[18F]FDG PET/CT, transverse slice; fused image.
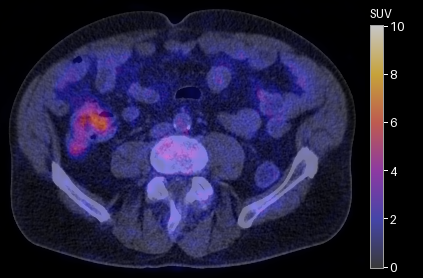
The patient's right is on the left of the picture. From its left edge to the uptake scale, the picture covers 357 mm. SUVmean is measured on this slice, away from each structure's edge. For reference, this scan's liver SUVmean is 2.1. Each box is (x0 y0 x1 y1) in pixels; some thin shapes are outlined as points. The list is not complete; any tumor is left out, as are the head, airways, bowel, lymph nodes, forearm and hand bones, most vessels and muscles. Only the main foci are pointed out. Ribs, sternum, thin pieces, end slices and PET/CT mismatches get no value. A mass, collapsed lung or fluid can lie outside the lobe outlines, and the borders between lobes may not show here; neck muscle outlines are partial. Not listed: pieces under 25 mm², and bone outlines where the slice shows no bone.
Level of the iliac crests.
Structures:
Aorta: (173 112 190 128); SUVmean about 2.4, similar to the liver
Inferior vena cava: (151 121 170 134)
Left deep back muscles: (183 211 235 254); SUVmean about 0.8
Right deep back muscles: (116 200 167 250); SUVmean about 0.8
Left gluteus medius: (257 181 309 224); SUVmean about 1.0
Right gluteus medius: outline 56,192 67,195 89,215 90,219 86,221 66,210 56,199
Left psoas: (205 134 242 177); SUVmean about 1.2
Right psoas: (113 141 149 176); SUVmean about 1.2
Left ilium: outline 300,146 307,146 316,155 313,176 304,177 259,211 249,227 240,227 237,220 242,209 266,197 284,182; SUVmean about 1.1
Right ilium: outline 53,161 58,161 59,167 79,191 109,212 110,221 100,222 54,182 51,177; SUVmean about 1.5
Vertebrae (parts of two levels): (150 135 207 173) and (147 177 162 196) and (193 177 212 194) and (150 183 166 199) and (187 185 206 200) and (168 200 179 231); SUVmean about 2.4
There is also increased uptake at (77 107 108 131) and (72 144 82 152) (brightest of these: peak SUV 6.4 in this picture), outside the named organs.